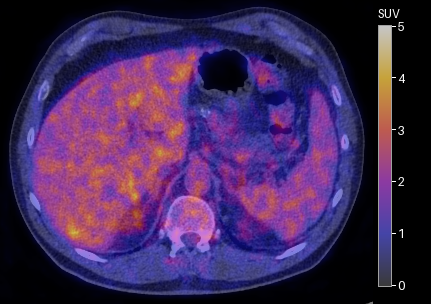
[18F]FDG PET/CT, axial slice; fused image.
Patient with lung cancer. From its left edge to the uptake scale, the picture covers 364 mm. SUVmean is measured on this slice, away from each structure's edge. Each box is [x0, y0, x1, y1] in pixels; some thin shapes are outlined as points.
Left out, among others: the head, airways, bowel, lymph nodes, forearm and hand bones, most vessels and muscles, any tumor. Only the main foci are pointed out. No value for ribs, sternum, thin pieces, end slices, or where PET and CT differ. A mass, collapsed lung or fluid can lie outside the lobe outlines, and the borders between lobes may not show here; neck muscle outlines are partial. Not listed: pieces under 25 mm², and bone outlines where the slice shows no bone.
Abdomen.
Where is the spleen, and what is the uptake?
At [237, 91, 336, 239]; SUVmean about 2.1.
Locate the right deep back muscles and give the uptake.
At [114, 248, 187, 278]; SUVmean about 1.0.
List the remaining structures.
Left ribs: [333, 85, 341, 104] and [342, 134, 347, 147] and [334, 188, 342, 204] and [214, 230, 219, 237] and [279, 242, 305, 258]
Liver: [32, 46, 202, 249]; SUVmean about 2.4
Right ribs: [39, 82, 48, 98] and [28, 128, 33, 146] and [29, 191, 39, 209] and [160, 230, 164, 237] and [76, 248, 104, 261]
Portal and splenic vein: [129, 114, 139, 126] and [136, 128, 145, 138]
Right adrenal gland: [148, 171, 167, 199]
Pancreas: [206, 110, 256, 155]; SUVmean about 1.8
Left adrenal gland: [225, 179, 233, 193]
Aorta: [183, 165, 210, 193]; SUVmean about 2.2
Stomach: [194, 46, 255, 110] and [237, 150, 248, 158]; SUVmean about 0.4
Left deep back muscles: [199, 250, 267, 278]; SUVmean about 0.8
Inferior vena cava: [159, 156, 173, 170]
Vertebra: [165, 196, 213, 256]; SUVmean about 2.1